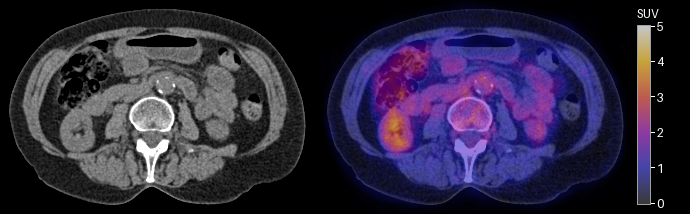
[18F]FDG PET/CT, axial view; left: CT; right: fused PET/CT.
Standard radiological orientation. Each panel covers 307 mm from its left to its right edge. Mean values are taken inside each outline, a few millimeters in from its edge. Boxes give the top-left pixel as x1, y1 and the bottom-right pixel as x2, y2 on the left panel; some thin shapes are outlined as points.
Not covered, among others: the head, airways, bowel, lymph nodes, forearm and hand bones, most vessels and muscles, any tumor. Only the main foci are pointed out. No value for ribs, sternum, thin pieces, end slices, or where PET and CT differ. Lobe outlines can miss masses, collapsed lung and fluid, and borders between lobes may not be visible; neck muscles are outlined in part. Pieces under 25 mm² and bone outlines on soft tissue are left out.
Abdominal level.
[{"structure": "left kidney", "location": "x1=206 y1=120 x2=228 y2=139"}, {"structure": "right kidney", "location": "x1=59 y1=109 x2=94 y2=150", "uptake": "SUVmean 2.8"}, {"structure": "stomach", "location": "x1=115 y1=34 x2=200 y2=62", "uptake": "SUVmean 0.9"}, {"structure": "aorta", "location": "x1=156 y1=74 x2=174 y2=93", "uptake": "SUVmean 2.1"}, {"structure": "left deep back muscles", "location": "x1=158 y1=151 x2=218 y2=185", "uptake": "SUVmean 0.9"}, {"structure": "right deep back muscles", "location": "x1=84 y1=151 x2=145 y2=187", "uptake": "SUVmean 0.9"}, {"structure": "left psoas", "location": "x1=179 y1=104 x2=197 y2=137", "uptake": "SUVmean 1.0"}, {"structure": "right psoas", "location": "x1=106 y1=104 x2=126 y2=137", "uptake": "SUVmean 1.3"}, {"structure": "vertebra", "location": "x1=129 y1=97 x2=174 y2=131 and x1=136 y1=141 x2=166 y2=182", "uptake": "SUVmean 2.0"}]